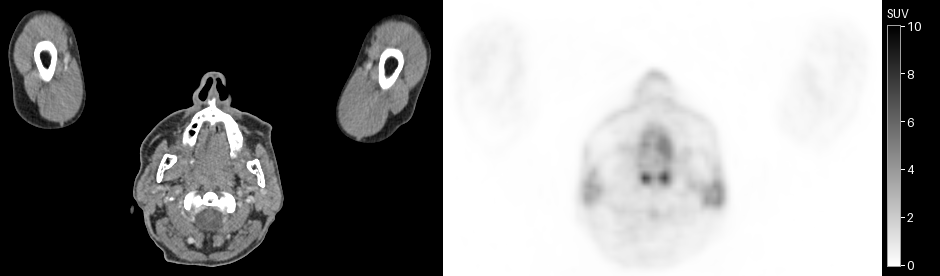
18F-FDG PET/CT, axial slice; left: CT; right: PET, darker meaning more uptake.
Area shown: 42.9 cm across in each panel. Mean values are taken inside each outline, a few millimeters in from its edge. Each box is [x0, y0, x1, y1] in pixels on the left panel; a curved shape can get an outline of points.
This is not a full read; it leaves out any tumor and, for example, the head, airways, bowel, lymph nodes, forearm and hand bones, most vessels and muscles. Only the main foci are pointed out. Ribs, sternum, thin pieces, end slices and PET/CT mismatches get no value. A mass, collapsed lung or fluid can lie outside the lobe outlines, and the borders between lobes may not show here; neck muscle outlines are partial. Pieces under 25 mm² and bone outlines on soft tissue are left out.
Level of the upper cervical spine.
On this slice:
- Left humerus: [379, 47, 402, 89]; SUVmean about 0.3
- Right humerus: [35, 40, 56, 81]; SUVmean about 0.5
- Cervical vertebrae (parts of two levels): [185, 193, 193, 209] and [220, 193, 235, 212] and [196, 193, 222, 205]
An area of increased uptake lies at the level of the upper neck, near the midline, in front of the spine, covering [194, 126, 231, 187]; peak SUV 7.2 in this picture. There is a focus of increased uptake at the level of the upper neck, far left of the midline (peak SUV 4.2 in this picture), at [258, 179, 280, 207]. A focus of increased uptake lies at the level of the upper neck, far right of the midline, at [141, 172, 158, 203]; peak SUV 3.6 in this picture.